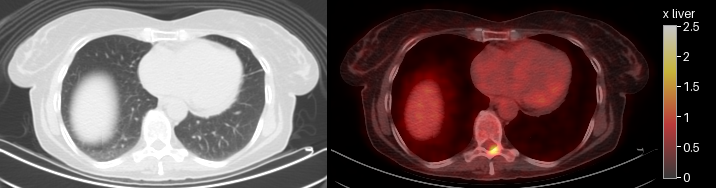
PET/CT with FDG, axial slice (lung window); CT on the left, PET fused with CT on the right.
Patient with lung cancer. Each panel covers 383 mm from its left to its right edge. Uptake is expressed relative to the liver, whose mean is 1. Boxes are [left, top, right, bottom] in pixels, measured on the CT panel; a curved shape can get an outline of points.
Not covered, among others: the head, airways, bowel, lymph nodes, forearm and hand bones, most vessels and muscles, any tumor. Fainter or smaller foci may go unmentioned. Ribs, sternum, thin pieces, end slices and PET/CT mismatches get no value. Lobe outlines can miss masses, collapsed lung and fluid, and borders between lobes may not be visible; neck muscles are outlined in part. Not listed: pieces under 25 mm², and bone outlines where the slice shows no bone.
Level of the lung bases and upper abdomen.
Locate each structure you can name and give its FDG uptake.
Structures:
- Liver: [76, 84, 109, 136]; mean uptake on this slice 0.9 times the whole liver's mean
- Lower lobe of the left lung: [174, 88, 264, 160]; about 0.2 x liver
- Lower lobe of the right lung: outline 75,63 100,66 86,70 72,84 74,95 70,121 81,139 101,139 111,129 117,132 121,126 119,115 124,111 121,101 125,94 113,71 130,84 141,84 156,104 142,114 141,130 136,144 111,160 98,161 81,151 62,120 62,81 70,64; about 0.3 x liver
- Middle lobe of the right lung: [71, 35, 152, 84]; about 0.2 x liver
- Upper lobe of the left lung: outline 212,34 237,40 251,50 264,71 264,89 239,89 243,78 242,62 233,49 203,37; about 0.2 x liver
- Heart muscle: outline 219,52 229,53 236,58 240,67 239,82 225,107 217,112 206,113 196,107 194,102 205,105 218,103 233,81 232,64 229,60 220,58 201,69 182,71 189,65
- Left atrium: [166, 82, 192, 99]; about 0.7 x liver
- Right atrium: [138, 51, 177, 91]; about 0.7 x liver
- Left ventricle: [183, 59, 233, 104]; about 0.7 x liver
- Right ventricle: [161, 42, 218, 71]; about 0.6 x liver
- Aorta: [167, 99, 187, 120]; about 0.7 x liver
- Left paraspinal muscles: [163, 158, 196, 171]
- Right paraspinal muscles: [125, 157, 156, 171]
- Sternum: [150, 30, 178, 40]
- Vertebrae (parts of two levels): [133, 112, 183, 161] and [159, 162, 161, 173]; about 0.8 x liver
- Right ribs: [70, 39, 85, 52] and [58, 66, 66, 82] and [54, 95, 59, 112] and [61, 127, 77, 153] and [97, 159, 121, 167]
- Left ribs: [239, 39, 253, 48] and [260, 59, 269, 73] and [265, 87, 270, 104] and [250, 120, 262, 146] and [180, 150, 186, 155] and [194, 158, 224, 166]